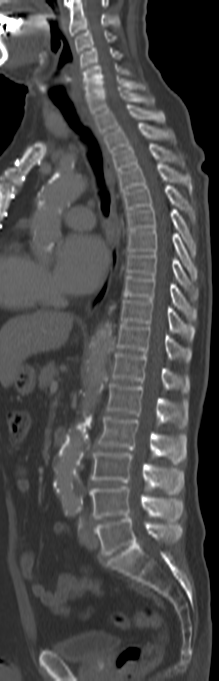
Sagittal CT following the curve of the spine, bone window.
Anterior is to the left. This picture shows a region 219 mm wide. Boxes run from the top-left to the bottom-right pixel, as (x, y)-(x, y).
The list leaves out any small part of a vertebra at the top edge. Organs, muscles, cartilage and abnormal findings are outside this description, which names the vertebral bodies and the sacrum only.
Vertebral bodies, top to bottom:
C2: (69, 0)-(86, 35) (only partly shown)
C3: (75, 33)-(93, 49)
C4: (80, 51)-(97, 65)
C5: (83, 66)-(100, 80)
C6: (86, 79)-(103, 94)
C7: (87, 93)-(105, 110)
T1: (96, 112)-(116, 130)
T2: (105, 131)-(127, 149)
T3: (113, 150)-(135, 167)
T4: (119, 168)-(144, 189)
T5: (123, 189)-(150, 209)
T6: (128, 210)-(154, 229)
T7: (128, 232)-(155, 251)
T8: (127, 255)-(155, 275)
T9: (125, 279)-(154, 296)
T10: (122, 301)-(152, 323)
T11: (117, 327)-(150, 350)
T12: (113, 354)-(146, 380)
L1: (107, 384)-(142, 413)
L2: (101, 417)-(138, 446)
L3: (94, 453)-(130, 480)
L4: (92, 487)-(129, 516)
L5: (97, 519)-(132, 553)
Sacrum and coccyx: (106, 540)-(192, 671)